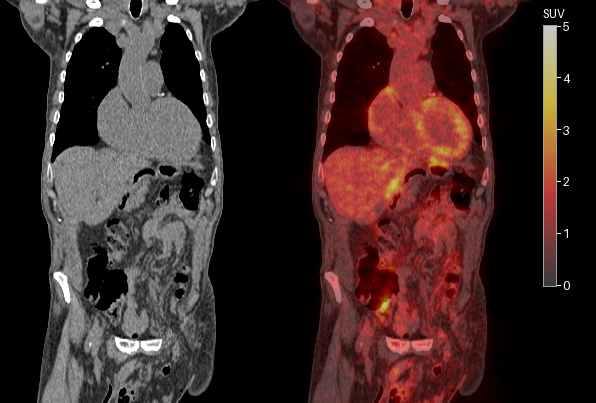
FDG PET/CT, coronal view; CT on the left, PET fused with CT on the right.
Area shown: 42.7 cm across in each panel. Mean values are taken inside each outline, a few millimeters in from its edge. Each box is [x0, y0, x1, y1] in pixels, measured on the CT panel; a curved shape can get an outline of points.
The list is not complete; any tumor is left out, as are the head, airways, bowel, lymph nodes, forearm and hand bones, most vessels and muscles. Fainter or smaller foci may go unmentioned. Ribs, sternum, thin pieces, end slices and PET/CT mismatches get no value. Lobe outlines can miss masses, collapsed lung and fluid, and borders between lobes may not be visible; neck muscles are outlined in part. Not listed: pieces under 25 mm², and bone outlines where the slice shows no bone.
The plane lies in the front part of the trunk.
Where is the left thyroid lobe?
At [142, 0, 147, 12].
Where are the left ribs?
At [168, 15, 179, 21] and [186, 30, 191, 38] and [196, 51, 200, 59] and [200, 69, 204, 80] and [203, 94, 207, 104] and [207, 114, 211, 126] and [210, 137, 214, 149] and [211, 167, 216, 183].
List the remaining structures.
Left ventricle: [153, 103, 193, 153]; SUVmean about 1.8, similar to the liver
Right pubic bone: [115, 337, 138, 353]; SUVmean about 1.7
Left upper lobe: [161, 22, 209, 141]; SUVmean about 0.5, well below the liver
Right ribs: [89, 19, 101, 25] and [75, 34, 80, 42] and [65, 52, 70, 61] and [61, 71, 64, 81] and [59, 92, 63, 102] and [53, 111, 58, 123] and [49, 133, 53, 145] and [46, 165, 52, 177]
Right middle lobe: [53, 86, 109, 155]; SUVmean about 0.5, well below the liver
Myocardium: outline 163,96 177,97 183,101 193,114 198,126 199,140 196,151 184,160 169,158 154,151 145,136 142,112 149,108 156,97; SUVmean about 2.3, above the liver
Stomach: [128, 163, 180, 192]; SUVmean about 1.2; within 1 cm of its outline or inside it: peak SUV 4.1 in this picture
Pulmonary artery: [142, 60, 162, 93]; SUVmean about 1.3, below the liver
Right ventricle: [119, 109, 153, 153]; SUVmean about 1.6, below the liver
Pancreas: [128, 178, 149, 207]
Right thyroid lobe: [123, 0, 128, 10]
Liver: [53, 146, 149, 224]; SUVmean about 1.9
Right ilium: [54, 272, 69, 301]; SUVmean about 1.3
Left pubic bone: [141, 339, 160, 351]; SUVmean about 1.7
Right atrium: [97, 88, 129, 145]; SUVmean about 1.7, similar to the liver
Left lower lobe: [204, 133, 206, 138]
Right external iliac or femoral vein: [92, 326, 102, 351]; SUVmean about 1.1, below the liver
Left clavicle: [166, 0, 177, 5]
Right external iliac or femoral artery: [84, 319, 97, 351]
Right upper lobe: [65, 28, 120, 89]; SUVmean about 0.5, well below the liver
Right lower lobe: [51, 154, 55, 160]
Aorta: [118, 34, 152, 104]; SUVmean about 1.4, below the liver
Right iliopsoas: [67, 296, 86, 344]; SUVmean about 0.6
Right humerus: [36, 0, 46, 3]
Right clavicle: [87, 0, 99, 8]; SUVmean about 0.6